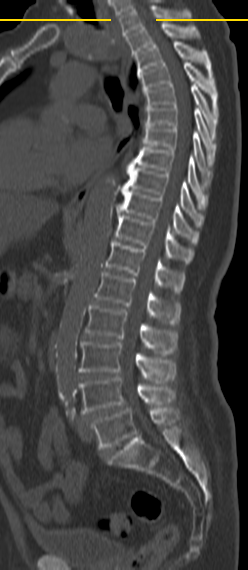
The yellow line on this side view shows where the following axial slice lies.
The slice is at T1.
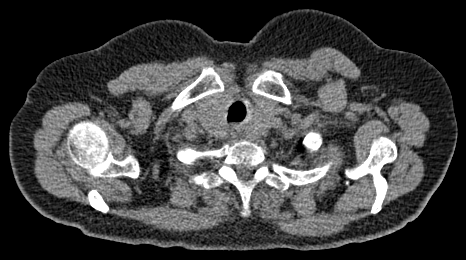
CT, axial slice, soft-tissue window.
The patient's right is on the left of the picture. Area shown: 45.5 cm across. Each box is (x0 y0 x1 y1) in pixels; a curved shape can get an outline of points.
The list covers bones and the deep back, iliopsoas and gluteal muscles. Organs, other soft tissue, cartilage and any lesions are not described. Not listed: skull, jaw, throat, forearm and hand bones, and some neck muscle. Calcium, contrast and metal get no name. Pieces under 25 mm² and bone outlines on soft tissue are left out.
Labeled structures:
T1 vertebra: (226 142 263 164) and outline 223,167 226,173 235,174 247,187 252,184 255,177 263,177 249,193 249,212 246,215 243,213 243,197 240,190 221,175 220,170
Part of T2: (255 167 288 190) and (204 174 222 187) and (223 167 234 173)
Left clavicle: (253 71 289 102)
Right clavicle: (172 68 223 109)
Right humerus: (68 123 109 170)
Left scapula: outline 381,137 394,144 396,156 380,170 386,191 380,209 373,213 376,190 372,180 365,176 343,184 342,179 345,173 367,159 373,142
Right scapula: (88 151 138 177) and (89 190 107 212)
Left deep back muscles: (252 187 283 216)
Right deep back muscles: (204 185 237 213)
Right ribs: outline 224,147 226,148 224,153 212,157 196,157 190,164 182,160 178,155 182,151 193,151 197,154 212,153 and (196 177 202 183)
Left ribs: (302 133 320 151) and (274 165 327 184)